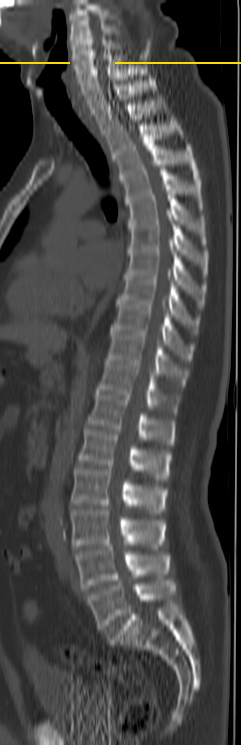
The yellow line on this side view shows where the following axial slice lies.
The line runs through the body of C5.
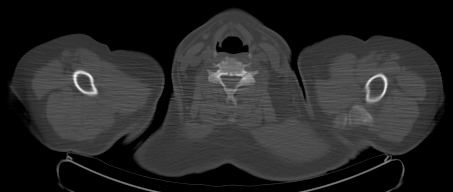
Transverse CT slice, bone window.
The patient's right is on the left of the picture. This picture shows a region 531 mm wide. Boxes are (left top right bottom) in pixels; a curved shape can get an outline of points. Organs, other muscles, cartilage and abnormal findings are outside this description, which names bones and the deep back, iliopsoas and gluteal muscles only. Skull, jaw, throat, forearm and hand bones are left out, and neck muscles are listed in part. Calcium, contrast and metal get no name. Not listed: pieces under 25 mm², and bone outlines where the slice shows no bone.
On this slice:
- C5 vertebra: outline 227,59 245,65 249,62 244,70 257,71 252,76 252,84 241,84 237,87 232,94 234,102 227,98 228,95 220,83 208,79 207,70 216,72 219,69 212,63 217,64
- Left humerus: (365 73 387 102)
- Right humerus: (72 69 97 96)
- Left scapula: (356 106 371 121)
- Left deep back muscles (part): (242 104 250 115)